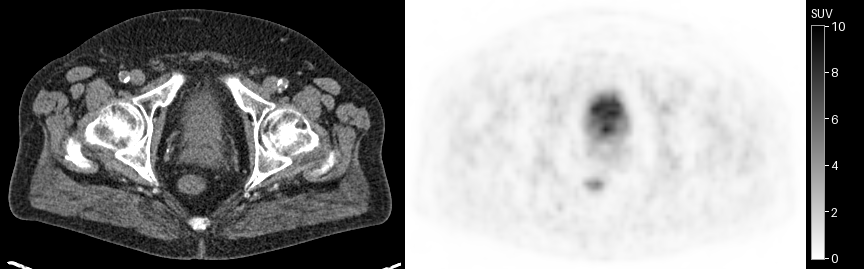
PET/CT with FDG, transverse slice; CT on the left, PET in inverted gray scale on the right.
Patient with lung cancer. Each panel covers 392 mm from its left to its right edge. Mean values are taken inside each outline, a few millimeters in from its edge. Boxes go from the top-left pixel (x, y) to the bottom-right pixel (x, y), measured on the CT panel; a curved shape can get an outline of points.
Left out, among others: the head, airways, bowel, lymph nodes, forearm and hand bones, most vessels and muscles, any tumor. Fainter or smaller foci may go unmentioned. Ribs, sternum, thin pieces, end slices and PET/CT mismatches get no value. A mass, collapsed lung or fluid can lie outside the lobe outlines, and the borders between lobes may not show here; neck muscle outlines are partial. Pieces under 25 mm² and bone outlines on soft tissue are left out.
The slice passes through the pelvis.
| Structure | Location | Uptake |
|---|---|---|
| urinary bladder | (182, 90) to (222, 139) | peak SUV 8.6 in this picture |
| left femoral artery | (277, 79) to (287, 89) | - |
| right femoral artery | (119, 71) to (129, 81) | - |
| left femoral vein | (264, 76) to (276, 92) | - |
| right femoral vein | (131, 70) to (144, 84) | - |
| left gluteus maximus | (225, 174) to (366, 237) | SUVmean 0.7 |
| right gluteus maximus | (34, 167) to (173, 240) | SUVmean 0.7 |
| right gluteus medius | (50, 131) to (67, 164) | SUVmean 1.1 |
| left iliopsoas | (294, 88) to (321, 123) | SUVmean 0.9 |
| right iliopsoas | (87, 81) to (113, 104) | SUVmean 0.9 |
| left hip bone around the acetabulum | outline (227, 76) (238, 79) (259, 98) (272, 102) (273, 109) (264, 114) (260, 129) (267, 144) (290, 159) (287, 166) (271, 173) (249, 190) (245, 185) (253, 173) (256, 157) (253, 121) (222, 81) | SUVmean 1.4 |
| right hip bone around the acetabulum | outline (174, 73) (183, 74) (184, 83) (172, 101) (153, 116) (149, 163) (155, 181) (150, 183) (119, 160) (116, 150) (132, 144) (141, 132) (141, 116) (145, 121) (144, 113) (133, 103) (133, 98) (160, 87) | SUVmean 1.3 |
| coccyx or lowest sacrum | (190, 218) to (209, 229) | - |
| left femur | (262, 108) to (321, 157) and (312, 152) to (335, 175) | SUVmean 0.7 |
| right femur | (65, 102) to (144, 169) | SUVmean 0.6 |